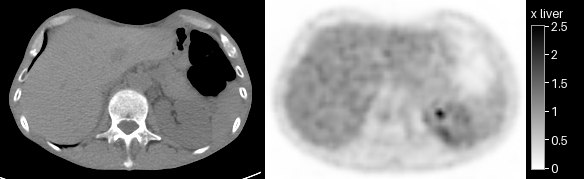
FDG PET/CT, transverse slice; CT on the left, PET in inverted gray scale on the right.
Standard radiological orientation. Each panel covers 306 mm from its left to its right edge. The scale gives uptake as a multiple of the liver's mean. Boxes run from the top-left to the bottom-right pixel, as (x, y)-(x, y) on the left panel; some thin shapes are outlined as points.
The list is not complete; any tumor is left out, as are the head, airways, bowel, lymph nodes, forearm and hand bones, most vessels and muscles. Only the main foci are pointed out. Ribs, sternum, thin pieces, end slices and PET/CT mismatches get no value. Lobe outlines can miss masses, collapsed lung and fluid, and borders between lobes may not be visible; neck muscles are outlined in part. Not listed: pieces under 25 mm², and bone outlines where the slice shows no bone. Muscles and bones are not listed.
The slice passes through the abdomen.
On this slice:
- Left kidney: (157, 101)-(174, 133) and (180, 106)-(200, 131); mean uptake 1.1 times the liver's
- Liver: (23, 24)-(175, 143); mean uptake on this slice 1.0 times the whole liver's mean
- Pancreas: (158, 66)-(195, 99); mean uptake 0.8 times the liver's
- Spleen: (210, 88)-(238, 137); mean uptake 0.8 times the liver's
- Stomach: (165, 50)-(188, 70); mean uptake 0.8 times the liver's
- Aorta: (128, 71)-(151, 90); mean uptake 0.9 times the liver's
- Inferior vena cava: (106, 76)-(116, 84)
Increased uptake in or close to the left kidney lies at (172, 111)-(177, 115); peak above 2.5 times the liver's mean, the top of the scale.